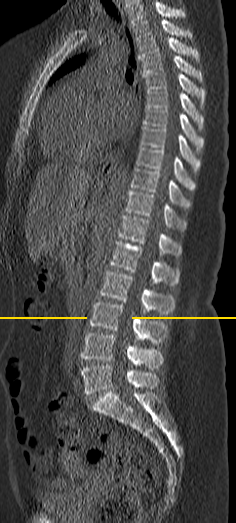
The yellow line on this side view shows where the following axial slice lies.
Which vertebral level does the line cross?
The line runs through the body of L3.
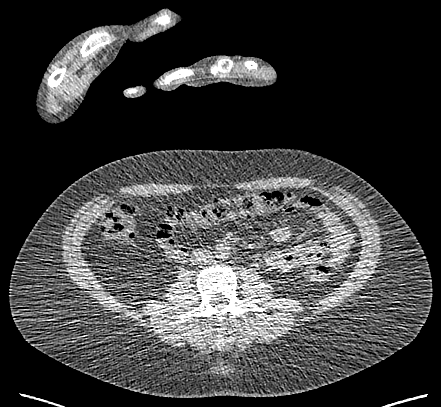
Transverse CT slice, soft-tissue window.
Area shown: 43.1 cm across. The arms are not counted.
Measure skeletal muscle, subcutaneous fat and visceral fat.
Visceral fat: 169 cm²
Subcutaneous fat: 390 cm², mean density -98 HU
Skeletal muscle: 136 cm², mean density 50 HU